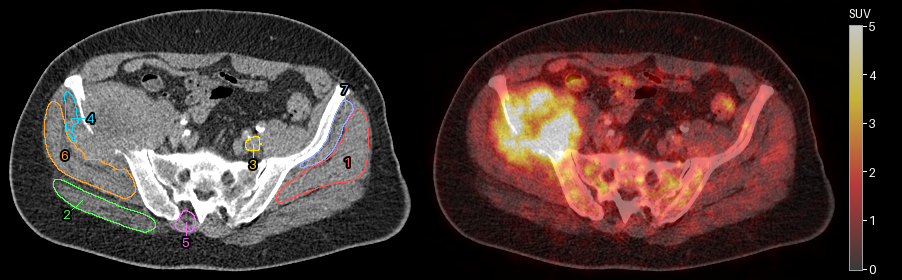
[18F]FDG PET/CT, axial view; CT on the left, PET fused with CT on the right.
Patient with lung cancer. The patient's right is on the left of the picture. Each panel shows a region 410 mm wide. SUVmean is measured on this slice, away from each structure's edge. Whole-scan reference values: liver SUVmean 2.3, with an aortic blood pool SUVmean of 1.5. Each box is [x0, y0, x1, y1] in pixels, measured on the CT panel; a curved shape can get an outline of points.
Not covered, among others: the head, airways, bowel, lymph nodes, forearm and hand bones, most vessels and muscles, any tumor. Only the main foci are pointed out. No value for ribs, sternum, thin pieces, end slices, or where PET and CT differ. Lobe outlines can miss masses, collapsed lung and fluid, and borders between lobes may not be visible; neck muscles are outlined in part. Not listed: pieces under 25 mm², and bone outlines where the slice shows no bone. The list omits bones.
Pelvic level.
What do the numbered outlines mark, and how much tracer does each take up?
1: left gluteus medius, SUVmean about 1.1
2: right gluteus maximus, SUVmean about 0.7
3: left iliac vein
4: right gluteus minimus, SUVmean about 1.7
5: right deep back muscles, SUVmean about 0.7
6: right gluteus medius, SUVmean about 1.2
7: left gluteus minimus, SUVmean about 0.9
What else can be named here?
Left iliac artery: [256, 122, 264, 132]
Right iliac artery: [179, 114, 189, 124]
Right iliac vein: [170, 123, 182, 139]
Left deep back muscles: [205, 216, 225, 236]; SUVmean about 0.8
Left gluteus maximus: outline 342,187 353,187 358,191 348,206 257,241 242,239 243,233 281,209; SUVmean about 0.9
Left iliopsoas: [260, 95, 330, 156]; SUVmean about 1.1
Right iliopsoas: outline 128,90 172,106 175,115 172,128 156,144 151,144 156,128 145,108 147,101 131,95 and [88, 86, 115, 99]; SUVmean about 1.2
There is also increased uptake at [78, 91, 154, 162] (peak over SUV 5, where the scale ends).